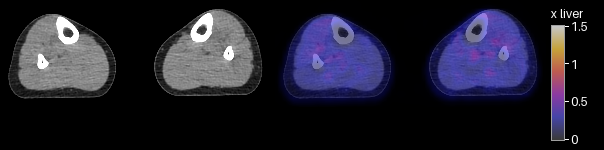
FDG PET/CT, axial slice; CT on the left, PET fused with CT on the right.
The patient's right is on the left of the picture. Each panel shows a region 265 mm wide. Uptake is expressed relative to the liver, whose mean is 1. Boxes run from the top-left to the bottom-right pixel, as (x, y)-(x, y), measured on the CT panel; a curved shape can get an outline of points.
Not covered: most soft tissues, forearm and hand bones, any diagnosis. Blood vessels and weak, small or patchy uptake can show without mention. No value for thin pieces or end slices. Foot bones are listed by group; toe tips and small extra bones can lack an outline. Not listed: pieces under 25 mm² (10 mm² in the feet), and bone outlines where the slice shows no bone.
The slice passes through the lower legs.
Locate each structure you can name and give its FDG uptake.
[{"structure": "left fibula", "location": "(224, 46)-(233, 60)"}, {"structure": "right fibula", "location": "(37, 54)-(47, 68)"}, {"structure": "left tibia", "location": "(190, 13)-(213, 42)", "uptake": "mean uptake 0.1 times the liver's"}, {"structure": "right tibia", "location": "(56, 17)-(78, 44)", "uptake": "mean uptake 0.1 times the liver's"}]